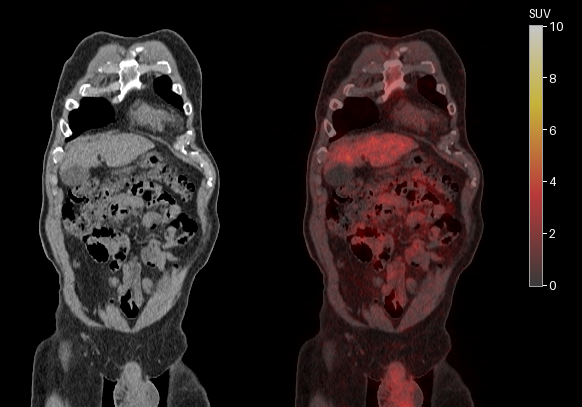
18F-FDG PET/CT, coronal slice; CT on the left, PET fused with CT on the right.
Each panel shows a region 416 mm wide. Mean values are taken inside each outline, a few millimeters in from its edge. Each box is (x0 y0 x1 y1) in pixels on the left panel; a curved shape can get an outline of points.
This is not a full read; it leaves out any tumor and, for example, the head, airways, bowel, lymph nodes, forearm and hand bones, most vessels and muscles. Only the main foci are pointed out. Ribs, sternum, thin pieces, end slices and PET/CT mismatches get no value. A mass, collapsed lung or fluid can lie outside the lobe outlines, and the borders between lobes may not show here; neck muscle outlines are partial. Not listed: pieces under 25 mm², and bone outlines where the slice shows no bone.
The plane lies in the front part of the trunk.
Gallbladder, (61 165 88 185), SUVmean about 0.4, well below the liver. Liver (58 133 154 175): SUVmean about 2.7. Right middle lobe, (68 98 114 136), SUVmean about 0.4, well below the liver. Left upper lobe: (153 75 182 110). The stomach is at (137 150 161 168) and (115 165 134 172). Right ventricle at (132 103 172 130). Sternum: (118 53 139 98). Right ribs: (79 84 87 95) and (65 99 76 108) and (60 120 69 136). Left ribs: (168 66 170 72) and (173 84 181 93) and (184 103 191 113).